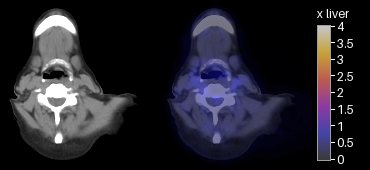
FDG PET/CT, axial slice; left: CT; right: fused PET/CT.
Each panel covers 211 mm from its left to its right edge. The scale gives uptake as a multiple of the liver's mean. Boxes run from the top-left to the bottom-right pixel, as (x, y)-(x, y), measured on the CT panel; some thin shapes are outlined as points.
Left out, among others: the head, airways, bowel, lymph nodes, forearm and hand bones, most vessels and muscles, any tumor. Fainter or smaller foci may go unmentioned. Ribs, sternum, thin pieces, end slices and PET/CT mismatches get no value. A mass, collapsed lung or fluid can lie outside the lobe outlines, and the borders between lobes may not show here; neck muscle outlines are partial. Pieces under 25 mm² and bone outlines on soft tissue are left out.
Level of the middle cervical spine.
Left paraspinal muscles (part): (62, 117)-(78, 131). Right paraspinal muscles (part) at (39, 116)-(49, 126). Cervical vertebrae (parts of four levels): (48, 84)-(62, 90) and (38, 87)-(78, 111) and (55, 109)-(60, 124) and (55, 134)-(61, 142).